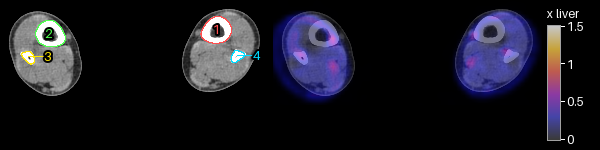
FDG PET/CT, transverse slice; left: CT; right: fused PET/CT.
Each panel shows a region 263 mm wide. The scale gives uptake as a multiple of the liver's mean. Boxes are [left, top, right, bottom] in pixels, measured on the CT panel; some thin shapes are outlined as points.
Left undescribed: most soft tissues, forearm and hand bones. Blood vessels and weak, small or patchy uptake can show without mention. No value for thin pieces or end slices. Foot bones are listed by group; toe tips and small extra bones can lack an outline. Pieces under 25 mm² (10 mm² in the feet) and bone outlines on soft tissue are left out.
Lower legs.
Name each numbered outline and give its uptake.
1: left tibia, about 0.1 x liver
2: right tibia, about 0.2 x liver
3: right fibula
4: left fibula